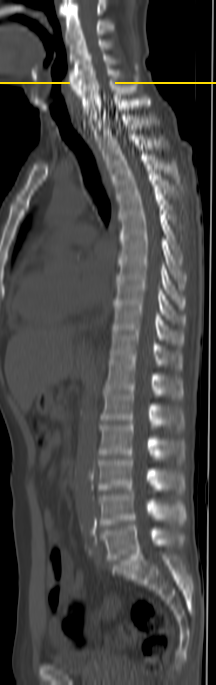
Sagittal CT along the spine; the yellow line, broken over the vertebra, marks the level of the next picture.
The line runs through the body of C5.
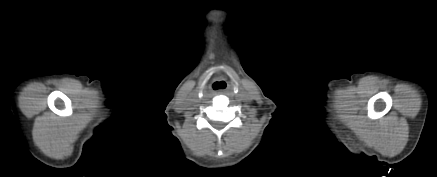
Transverse CT slice, soft-tissue window.
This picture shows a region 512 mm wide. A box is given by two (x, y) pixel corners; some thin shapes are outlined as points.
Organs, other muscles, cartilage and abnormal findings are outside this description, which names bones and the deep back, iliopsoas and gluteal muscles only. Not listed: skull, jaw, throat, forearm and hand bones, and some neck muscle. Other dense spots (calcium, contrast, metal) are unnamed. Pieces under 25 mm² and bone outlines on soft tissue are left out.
| Structure | Location |
|---|---|
| C5 vertebra | (200, 100)-(240, 120) |
| part of C6 | outline (196, 116) (204, 119) (217, 131) (222, 130) (237, 118) (240, 120) (240, 124) (230, 125) (219, 135) (208, 126) (198, 127) and (227, 114)-(233, 120) |
| left humerus | (368, 92)-(391, 118) |
| right humerus | (48, 91)-(71, 115) |
| left deep back muscles (part) | (227, 134)-(240, 147) |
| right deep back muscles (part) | (197, 138)-(210, 149) |